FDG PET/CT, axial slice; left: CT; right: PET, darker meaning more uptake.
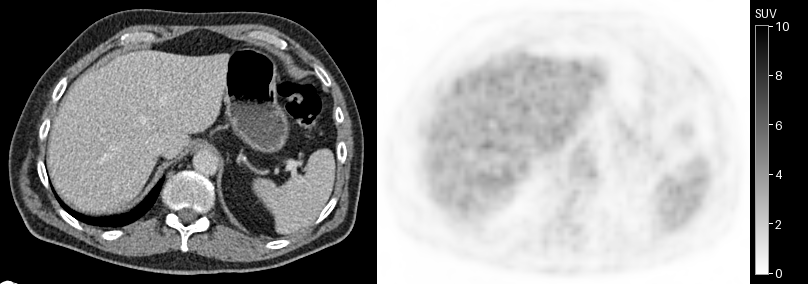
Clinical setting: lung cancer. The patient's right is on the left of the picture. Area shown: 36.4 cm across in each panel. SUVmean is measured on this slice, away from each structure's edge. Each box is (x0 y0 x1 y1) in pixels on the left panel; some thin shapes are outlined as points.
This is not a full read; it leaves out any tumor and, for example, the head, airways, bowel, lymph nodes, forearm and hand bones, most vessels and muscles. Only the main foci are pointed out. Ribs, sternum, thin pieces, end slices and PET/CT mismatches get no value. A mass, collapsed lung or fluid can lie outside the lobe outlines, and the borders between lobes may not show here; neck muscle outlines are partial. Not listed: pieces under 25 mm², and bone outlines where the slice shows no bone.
Lower chest and upper abdomen.
[{"structure": "liver", "location": "(48 50 229 213)", "uptake": "SUVmean 2.7"}, {"structure": "right lower lobe", "location": "outline 161,178 163,182 152,205 137,219 118,227 101,227 76,219 56,196 73,211 88,217 126,214 150,193"}, {"structure": "spleen", "location": "(251 149 335 233)", "uptake": "SUVmean 2.1, below the liver"}, {"structure": "stomach", "location": "(224 49 289 153)", "uptake": "SUVmean 0.8, well below the liver"}, {"structure": "aorta", "location": "(193 149 218 176)", "uptake": "SUVmean 2.2, below the liver"}, {"structure": "inferior vena cava", "location": "(147 137 166 154)", "uptake": "SUVmean 2.4, similar to the liver"}, {"structure": "portal and splenic vein", "location": "(285 160 297 177)"}, {"structure": "left deep back muscles", "location": "(190 232 260 259)", "uptake": "SUVmean 0.7"}, {"structure": "right deep back muscles", "location": "(116 224 178 253)", "uptake": "SUVmean 0.8"}, {"structure": "vertebrae (parts of two levels)", "location": "(167 214 175 219) and outline 167,218 177,221 185,228 191,224 207,224 207,227 204,230 188,234 186,250 182,250 182,234 177,228 171,227 165,222 and (198 218 207 223)"}, {"structure": "right ribs", "location": "(53 80 66 100) and (39 120 49 139) and (37 161 47 186) and (61 211 81 228) and (104 231 121 239)"}, {"structure": "left ribs", "location": "(315 67 330 85) and (336 107 343 122) and (338 143 346 162) and (316 200 335 222) and (267 241 287 248)"}]